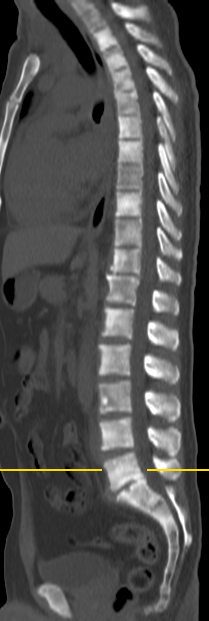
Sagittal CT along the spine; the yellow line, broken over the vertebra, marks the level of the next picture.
The line runs through the body of L5.
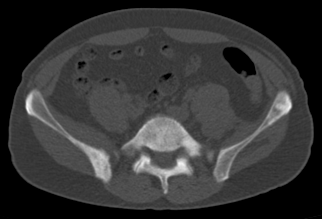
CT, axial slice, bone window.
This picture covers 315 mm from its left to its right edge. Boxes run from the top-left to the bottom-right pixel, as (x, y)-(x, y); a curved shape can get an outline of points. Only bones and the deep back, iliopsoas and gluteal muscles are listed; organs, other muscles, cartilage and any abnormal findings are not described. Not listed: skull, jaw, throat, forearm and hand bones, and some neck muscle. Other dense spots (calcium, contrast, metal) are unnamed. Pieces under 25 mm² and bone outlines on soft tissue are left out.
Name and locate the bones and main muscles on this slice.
| Structure | Location |
|---|---|
| L5 vertebra | (121, 117)-(200, 156) and outline (146, 157) (152, 166) (160, 169) (173, 169) (177, 160) (182, 160) (191, 173) (169, 176) (164, 193) (157, 176) (145, 171) (135, 171) |
| left ilium | outline (283, 89) (291, 97) (288, 113) (246, 145) (231, 163) (228, 178) (217, 182) (214, 169) (221, 149) (242, 142) (259, 128) (273, 100) |
| right ilium | outline (32, 88) (41, 93) (51, 116) (69, 134) (105, 152) (111, 174) (108, 182) (95, 176) (84, 151) (44, 122) (28, 115) (25, 100) |
| sacrum | (207, 152)-(213, 159) |
| left deep back muscles | (171, 174)-(213, 200) |
| right deep back muscles | (113, 169)-(158, 200) |
| left gluteus medius | (233, 120)-(287, 171) |
| right gluteus medius | outline (34, 120) (78, 149) (89, 161) (90, 171) (74, 170) (49, 153) (31, 130) (29, 123) |
| left psoas | (190, 84)-(232, 134) |
| left iliacus | outline (267, 106) (266, 113) (255, 128) (235, 142) (225, 143) (226, 138) (243, 121) (252, 120) |
| right psoas | (90, 87)-(127, 130) |
| right iliacus | outline (54, 111) (104, 134) (107, 140) (104, 145) (86, 142) (66, 130) |